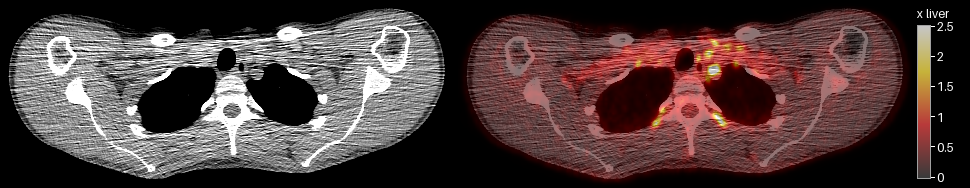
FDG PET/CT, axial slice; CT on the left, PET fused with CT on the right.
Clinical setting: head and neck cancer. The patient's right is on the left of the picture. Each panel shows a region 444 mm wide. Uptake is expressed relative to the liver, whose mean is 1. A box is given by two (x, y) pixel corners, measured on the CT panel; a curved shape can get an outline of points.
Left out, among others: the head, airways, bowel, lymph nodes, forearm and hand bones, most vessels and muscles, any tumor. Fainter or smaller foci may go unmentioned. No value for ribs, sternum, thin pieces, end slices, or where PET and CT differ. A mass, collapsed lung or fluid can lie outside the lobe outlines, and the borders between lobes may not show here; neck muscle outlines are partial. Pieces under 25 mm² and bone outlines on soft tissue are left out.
The slice passes through the thoracic inlet.
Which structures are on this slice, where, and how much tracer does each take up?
The left upper lobe is at (247, 66)-(312, 123), mean uptake 0.2 times the liver's. The right upper lobe is at (140, 69)-(213, 131), mean uptake 0.2 times the liver's. The left deep back muscles are at (239, 122)-(267, 152), mean uptake 0.3 times the liver's. Right deep back muscles, (194, 122)-(227, 150), mean uptake 0.3 times the liver's. Left clavicle at (277, 28)-(302, 40). Right clavicle at (150, 34)-(174, 46). Left humerus (370, 26)-(409, 75): mean uptake 0.2 times the liver's. Right humerus, (46, 36)-(76, 76), mean uptake 0.2 times the liver's. Left scapula, outline (367, 66) (384, 73) (389, 78) (389, 85) (366, 100) (358, 121) (346, 135) (361, 107) and (303, 147)-(325, 166) and (329, 141)-(338, 145), mean uptake 0.5 times the liver's. Right scapula outline (77, 78) (82, 80) (93, 118) (103, 135) (96, 129) (88, 111) (70, 102) (66, 96) (67, 86) and (115, 146)-(139, 158) and (143, 162)-(153, 171): mean uptake 0.5 times the liver's. Vertebrae (parts of two levels), (216, 76)-(246, 92) and outline (235, 94) (242, 94) (246, 98) (246, 107) (258, 117) (244, 120) (237, 126) (233, 135) (235, 152) (232, 153) (225, 124) (204, 117) (217, 106) (218, 97), mean uptake 0.7 times the liver's. Right ribs at (149, 71)-(169, 83) and (201, 99)-(214, 110) and (127, 106)-(135, 114) and (131, 126)-(143, 134). Left ribs at (289, 69)-(308, 77) and (319, 94)-(326, 102) and (248, 98)-(261, 110) and (311, 118)-(324, 127).
A focus of increased uptake lies in the lower neck or upper chest, left of the midline, next to the left upper lobe, at (248, 63)-(262, 80); peak above 2.5 times the liver's mean, the top of the scale. There is a focus of increased uptake in the lower neck or upper chest, left of the midline, next to the left deep back muscles and the left upper lobe (peak above 2.5 times the liver's mean, the top of the scale), at (255, 112)-(268, 126). There is a focus of increased uptake in the lower neck or upper chest, left of the midline (peak uptake 2.4 times the liver's mean), at (246, 49)-(254, 57). A focus of increased uptake lies in the lower neck or upper chest, right of the midline, next to the right deep back muscles and the right upper lobe, at (195, 117)-(201, 126); peak uptake 2.4 times the liver's mean. At the edge of a vertebra, degenerative change or muscle can take up FDG; infection, inflammation or a tumor can look the same.